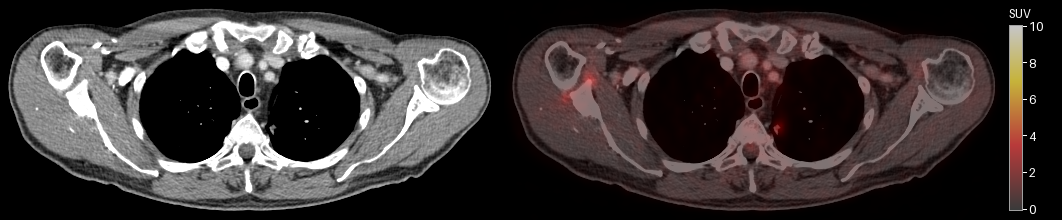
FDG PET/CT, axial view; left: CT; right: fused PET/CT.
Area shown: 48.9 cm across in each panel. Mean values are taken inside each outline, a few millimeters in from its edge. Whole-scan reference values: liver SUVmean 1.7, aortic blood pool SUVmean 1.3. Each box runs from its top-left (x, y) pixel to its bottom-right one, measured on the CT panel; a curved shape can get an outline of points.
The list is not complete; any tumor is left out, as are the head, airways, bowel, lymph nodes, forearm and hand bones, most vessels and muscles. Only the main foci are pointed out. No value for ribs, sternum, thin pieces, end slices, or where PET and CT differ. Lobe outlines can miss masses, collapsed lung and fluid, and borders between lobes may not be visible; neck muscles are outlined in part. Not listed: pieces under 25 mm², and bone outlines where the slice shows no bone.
The slice passes through the chest.
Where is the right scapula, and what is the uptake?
Outline (83, 80) (87, 82) (88, 97) (111, 144) (137, 167) (155, 170) (156, 175) (136, 169) (109, 150) (95, 123) (73, 109) (65, 94); SUVmean 0.8.
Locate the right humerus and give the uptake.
At (41, 41) to (82, 91); SUVmean 0.4.
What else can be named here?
Right clavicle: (213, 28) to (226, 50)
Sternum: (223, 22) to (276, 39)
Left deep back muscles: (253, 167) to (286, 188); SUVmean 0.6
Right deep back muscles: (207, 167) to (243, 189); SUVmean 0.7
Left upper lobe: (267, 56) to (359, 154); SUVmean 0.3, well below the liver
Left scapula: outline (416, 85) (438, 108) (421, 112) (384, 152) (373, 160) (357, 164) (339, 180) (350, 166) (373, 158) (399, 134); SUVmean 0.4
Left humerus: (418, 48) to (470, 104); SUVmean 0.3
Left lower lobe: (275, 145) to (323, 160)
Left ribs: (300, 36) to (328, 58) and (355, 78) to (365, 92) and (360, 110) to (368, 129) and outline (265, 139) (274, 152) (291, 161) (317, 161) (341, 150) (346, 151) (334, 163) (323, 168) (283, 165) (263, 151)
Right ribs: (172, 36) to (203, 55) and (135, 73) to (145, 92) and (133, 119) to (142, 138) and outline (226, 138) (231, 143) (228, 152) (210, 166) (203, 163) (197, 168) (185, 171) (170, 171) (159, 163) (163, 161) (194, 164) (205, 161) (225, 145)
Vertebrae (parts of two levels): (229, 115) to (265, 143) and outline (236, 145) (242, 161) (230, 164) (219, 171) (213, 171) (213, 165) (220, 159) (231, 155) and (253, 147) to (280, 169) and (246, 170) to (251, 191); SUVmean 1.1
Right upper lobe: (141, 52) to (240, 161); SUVmean 0.3, well below the liver
Left clavicle: (273, 29) to (293, 52); SUVmean 0.8
There is a focus of increased uptake at the level of the chest, 16 cm right of the midline, next to the right scapula (peak SUV 3.1 in this picture), at (82, 75) to (89, 81).